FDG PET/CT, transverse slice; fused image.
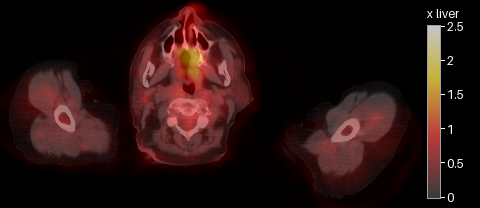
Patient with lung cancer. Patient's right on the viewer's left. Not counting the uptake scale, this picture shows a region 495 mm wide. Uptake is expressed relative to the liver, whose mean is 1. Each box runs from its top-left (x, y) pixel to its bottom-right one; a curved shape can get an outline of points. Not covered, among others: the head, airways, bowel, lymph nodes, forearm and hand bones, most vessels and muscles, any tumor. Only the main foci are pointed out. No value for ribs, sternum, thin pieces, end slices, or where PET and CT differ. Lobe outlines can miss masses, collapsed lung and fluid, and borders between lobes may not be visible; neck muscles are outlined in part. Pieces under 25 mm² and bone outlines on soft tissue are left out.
Level of the upper cervical spine.
| Structure | Location | Uptake |
|---|---|---|
| left humerus | (332, 118) to (359, 141) | mean uptake 0.5 times the liver's |
| right humerus | (54, 105) to (74, 131) | mean uptake 0.5 times the liver's |
| cervical vertebrae (parts of two levels) | (168, 99) to (210, 115) and outline (202, 117) (207, 120) (206, 124) (200, 127) (188, 139) (174, 126) (168, 125) (169, 119) (175, 119) (176, 124) (183, 131) (187, 132) (192, 130) (196, 126) (198, 119) | mean uptake 0.8 times the liver's |
There is a focus of increased uptake at the level of the upper neck, over 4 cm in front of the spine, near the midline (peak uptake 1.6 times the liver's mean), at (182, 49) to (201, 74).